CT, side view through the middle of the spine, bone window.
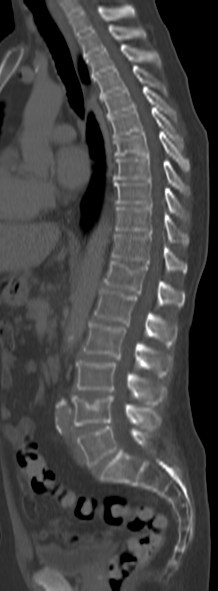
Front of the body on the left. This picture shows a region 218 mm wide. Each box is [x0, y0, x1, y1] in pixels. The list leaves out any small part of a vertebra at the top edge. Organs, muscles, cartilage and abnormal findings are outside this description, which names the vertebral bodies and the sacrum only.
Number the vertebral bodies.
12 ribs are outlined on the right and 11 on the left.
Numbering runs down from C1 and counts 12 vertebrae as thoracic, with or without ribs. That leaves five lumbar vertebrae above the sacrum. Other ways of numbering can give other names.
Vertebral levels from the top down:
C7: [62, 0, 79, 13] (cut by the top edge)
T1: [70, 15, 89, 33]
T2: [79, 33, 100, 53]
T3: [87, 52, 111, 73]
T4: [97, 71, 122, 92]
T5: [106, 92, 131, 113]
T6: [111, 112, 141, 134]
T7: [116, 135, 147, 155]
T8: [119, 159, 150, 179]
T9: [117, 183, 150, 203]
T10: [117, 208, 151, 230]
T11: [112, 237, 150, 260]
T12: [107, 264, 144, 290]
L1: [98, 291, 133, 321]
L2: [85, 324, 124, 355]
L3: [78, 361, 113, 389]
L4: [74, 399, 109, 424]
L5: [79, 429, 115, 464]
Sacrum and coccyx: [100, 447, 192, 581]